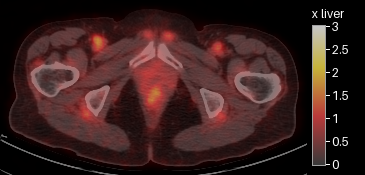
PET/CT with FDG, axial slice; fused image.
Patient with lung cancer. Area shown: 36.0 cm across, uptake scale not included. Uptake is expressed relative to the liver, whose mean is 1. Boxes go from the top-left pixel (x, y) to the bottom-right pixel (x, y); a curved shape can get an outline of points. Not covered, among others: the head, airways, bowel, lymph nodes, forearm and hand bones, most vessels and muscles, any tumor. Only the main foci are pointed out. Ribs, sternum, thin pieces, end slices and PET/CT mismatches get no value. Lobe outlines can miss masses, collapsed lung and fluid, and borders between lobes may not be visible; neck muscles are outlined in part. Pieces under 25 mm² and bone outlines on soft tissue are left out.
Pelvis.
[{"structure": "left gluteus maximus", "location": "(176, 110) to (264, 150)", "uptake": "mean uptake 0.3 times the liver's"}, {"structure": "right gluteus maximus", "location": "(38, 100) to (127, 149)", "uptake": "mean uptake 0.3 times the liver's"}, {"structure": "left iliopsoas", "location": "(230, 59) to (243, 72)"}, {"structure": "right iliopsoas", "location": "(68, 49) to (85, 66)", "uptake": "mean uptake 0.4 times the liver's"}, {"structure": "left ischium", "location": "(200, 88) to (223, 117)", "uptake": "mean uptake 0.3 times the liver's"}, {"structure": "left pubic bone", "location": "(157, 44) to (182, 71)"}, {"structure": "right ischium", "location": "(85, 86) to (108, 115)", "uptake": "mean uptake 0.4 times the liver's"}, {"structure": "right pubic bone", "location": "(129, 43) to (154, 67)"}, {"structure": "left femur", "location": "(235, 72) to (279, 103)", "uptake": "mean uptake 0.2 times the liver's"}, {"structure": "right femur", "location": "(31, 62) to (78, 96)", "uptake": "mean uptake 0.2 times the liver's"}]